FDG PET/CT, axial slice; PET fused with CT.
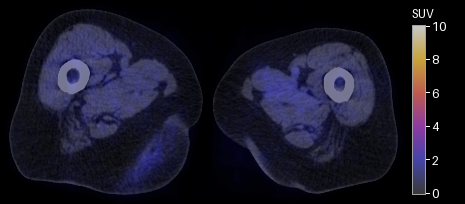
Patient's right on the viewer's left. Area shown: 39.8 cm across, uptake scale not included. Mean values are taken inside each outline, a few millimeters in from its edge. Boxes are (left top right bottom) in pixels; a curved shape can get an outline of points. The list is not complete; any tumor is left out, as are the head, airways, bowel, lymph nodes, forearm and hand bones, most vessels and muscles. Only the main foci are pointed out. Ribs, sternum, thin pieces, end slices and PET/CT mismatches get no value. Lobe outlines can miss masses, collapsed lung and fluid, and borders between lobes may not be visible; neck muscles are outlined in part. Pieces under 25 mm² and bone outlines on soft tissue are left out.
Upper thighs.
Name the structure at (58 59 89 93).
Right femur, SUVmean 0.9.
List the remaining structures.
Left femur: (324 67 353 102); SUVmean 0.8